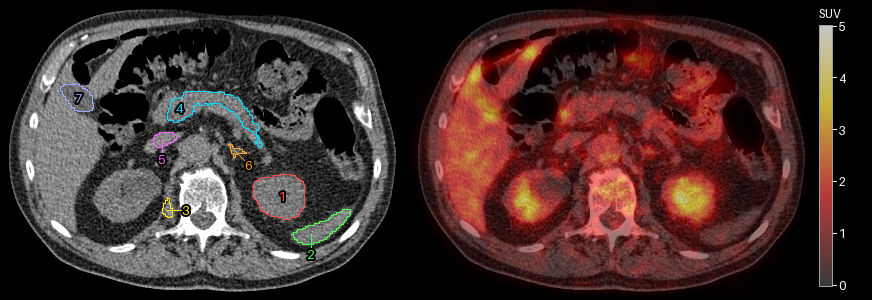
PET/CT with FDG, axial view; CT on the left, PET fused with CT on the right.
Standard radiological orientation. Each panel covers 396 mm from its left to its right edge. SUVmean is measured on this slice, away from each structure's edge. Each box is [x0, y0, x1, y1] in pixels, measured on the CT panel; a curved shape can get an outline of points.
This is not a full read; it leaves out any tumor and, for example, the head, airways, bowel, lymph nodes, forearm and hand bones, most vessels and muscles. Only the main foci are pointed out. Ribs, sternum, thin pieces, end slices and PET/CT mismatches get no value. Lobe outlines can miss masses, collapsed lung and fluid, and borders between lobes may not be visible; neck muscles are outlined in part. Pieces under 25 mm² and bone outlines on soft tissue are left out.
Abdomen.
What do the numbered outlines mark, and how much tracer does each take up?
1: left kidney, SUVmean 3.0, above the liver
2: spleen
3: right psoas
4: pancreas, SUVmean 1.1, below the liver
5: inferior vena cava, SUVmean 1.2, below the liver
6: left adrenal gland
7: gallbladder, SUVmean 2.2, similar to the liver
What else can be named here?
Right kidney: [93, 169, 161, 222]; SUVmean 1.9, similar to the liver
Liver: [34, 61, 101, 230] and outline 133,37 139,37 139,42 122,61 113,87 94,97 88,90 91,77 123,41; SUVmean 2.0
Aorta: [180, 134, 210, 163]; SUVmean 1.9, similar to the liver
Portal and splenic vein: outline 213,104 219,104 232,112 242,127 255,135 256,140 251,140 242,131 237,131 234,124 226,117 208,110 208,106 and [194, 104, 201, 110]
Left deep back muscles: [210, 238, 282, 276]; SUVmean 0.7
Right deep back muscles: [111, 241, 195, 274]; SUVmean 0.6
Left psoas: [234, 192, 239, 216]
Vertebra: outline 200,170 210,170 221,180 226,191 226,208 222,217 231,229 242,234 208,234 202,247 198,233 182,231 157,236 157,232 169,231 179,224 182,219 179,200 182,179 186,174; SUVmean 2.1
Right ribs: [42, 76, 53, 90] and [30, 114, 36, 127] and [26, 160, 33, 177] and [51, 220, 69, 236] and [110, 245, 133, 251]
Left ribs: [356, 106, 370, 127] and [374, 158, 379, 176] and [340, 221, 358, 239] and [273, 251, 298, 257]
Increased uptake in or close to the left kidney lies at [268, 193, 276, 202]; peak SUV 4.5 in this picture.